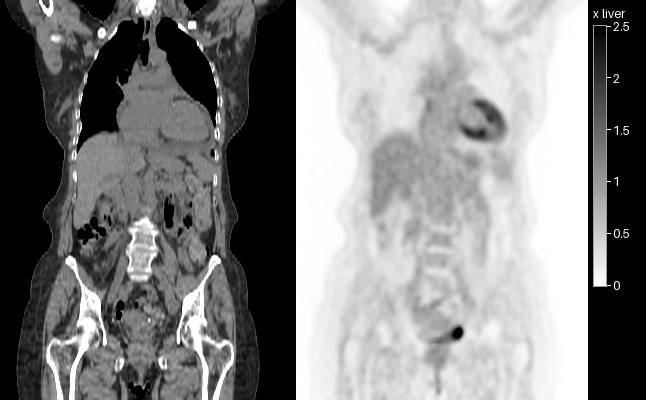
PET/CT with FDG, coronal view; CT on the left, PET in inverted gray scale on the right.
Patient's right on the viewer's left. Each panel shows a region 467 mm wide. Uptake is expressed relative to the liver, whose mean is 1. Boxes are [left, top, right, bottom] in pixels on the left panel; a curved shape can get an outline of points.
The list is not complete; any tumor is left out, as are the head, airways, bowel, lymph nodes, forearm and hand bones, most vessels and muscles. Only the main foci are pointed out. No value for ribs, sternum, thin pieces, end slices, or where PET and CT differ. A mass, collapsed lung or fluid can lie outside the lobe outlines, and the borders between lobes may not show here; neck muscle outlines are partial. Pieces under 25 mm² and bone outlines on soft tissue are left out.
The plane lies in the middle of the trunk.
Liver, [72, 134, 144, 227], here 1.0 times the whole liver's mean. The left lower lobe is at [212, 119, 214, 124]. Right lower lobe [78, 109, 116, 146]: mean uptake 0.3 times the liver's. Right middle lobe, [81, 84, 121, 111], mean uptake 0.3 times the liver's. The left upper lobe is at [155, 19, 216, 121], mean uptake 0.2 times the liver's. The right upper lobe is at [85, 19, 143, 90], mean uptake 0.3 times the liver's. Spleen, [186, 150, 212, 180], mean uptake 0.7 times the liver's. The stomach is at [157, 156, 183, 177], mean uptake 0.9 times the liver's. Myocardium outline 176,100 189,100 190,103 195,103 203,112 208,125 208,136 202,143 184,143 183,140 171,140 170,136 165,136 162,133 160,127 162,122 171,134 177,134 178,137 189,137 190,141 197,141 198,137 203,136 204,128 195,109 190,108 189,105 175,105: peak uptake 2.0 times the liver's mean. Left atrium [135, 91, 171, 121]: mean uptake 0.8 times the liver's. The right atrium is at [118, 106, 156, 140], mean uptake 0.8 times the liver's. Left ventricle [163, 106, 203, 140]: mean uptake 1.2 times the liver's. The aorta is at [144, 169, 155, 208] and [149, 50, 164, 65], mean uptake 0.8 times the liver's. Left iliac vein outline 152,266 160,266 164,277 167,278 172,287 176,303 174,315 171,315 171,312 168,311 165,291 157,275 154,274: mean uptake 0.8 times the liver's. Right iliac vein [108, 256, 126, 302]: mean uptake 0.8 times the liver's. Inferior vena cava [121, 169, 138, 215] and [124, 137, 138, 152]: mean uptake 0.9 times the liver's. The pulmonary artery is at [138, 66, 170, 83], mean uptake 0.8 times the liver's. The left gluteus medius is at [211, 266, 232, 333], mean uptake 0.3 times the liver's. Right gluteus medius, [45, 266, 73, 340], mean uptake 0.5 times the liver's. The left gluteus minimus is at [203, 287, 217, 336]. Right gluteus minimus: outline 75,287 78,287 80,291 80,308 77,321 69,333 58,336 65,330 70,321. Left iliopsoas [161, 244, 205, 296]: mean uptake 0.4 times the liver's. Right psoas [107, 231, 123, 265]: mean uptake 0.5 times the liver's. Right iliopsoas at outline 78,269 84,269 85,274 91,278 99,293 94,293 93,290 89,290 89,287 83,283 and [97, 266, 105, 274]. Left ilium and acetabulum, outline 211,256 218,256 219,261 203,284 203,318 206,324 204,327 192,324 186,330 181,330 180,343 176,343 184,297 187,294 192,294 207,274, mean uptake 0.5 times the liver's. Left inferior pubic (ischiopubic) ramus: [157, 356, 166, 368]. Right ilium and acetabulum, outline 67,256 71,256 74,259 82,283 98,297 101,324 106,337 104,346 99,333 91,330 90,327 79,327 77,324 81,308 81,284 78,278 75,277 75,272 66,265, mean uptake 0.6 times the liver's. Right inferior pubic (ischiopubic) ramus at [115, 356, 123, 371]. Sacrum: [131, 275, 147, 280]. Left clavicle at [189, 22, 194, 27]. Right clavicle at [98, 28, 105, 36]. The left femur is at [182, 322, 232, 399], mean uptake 0.3 times the liver's. The right femur is at [47, 325, 99, 399], mean uptake 0.4 times the liver's. Right humerus, [40, 0, 52, 15] and [51, 34, 58, 43], mean uptake 0.5 times the liver's. Vertebrae (parts of five levels), [137, 0, 155, 8] and [142, 9, 150, 15] and [136, 219, 151, 227] and [129, 228, 157, 249] and [127, 250, 155, 271], mean uptake 0.8 times the liver's. Right ribs at [110, 28, 116, 40] and [94, 50, 97, 58] and [84, 75, 87, 83] and [79, 94, 81, 102] and [76, 109, 79, 118] and [77, 125, 81, 133] and [73, 137, 77, 143] and [72, 150, 75, 158] and [73, 172, 75, 180]. Left ribs at [178, 22, 186, 33] and [197, 44, 202, 52] and [209, 62, 213, 71] and [214, 78, 218, 86] and [217, 97, 221, 105] and [216, 112, 219, 124] and [215, 128, 219, 140] and [214, 150, 218, 158] and [214, 175, 216, 183].
Further areas of uptake in the abdomen or pelvis: [156, 328, 166, 336]; peak above 2.5 times the liver's mean, the top of the scale.